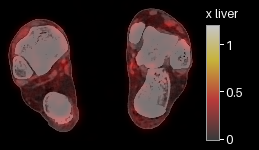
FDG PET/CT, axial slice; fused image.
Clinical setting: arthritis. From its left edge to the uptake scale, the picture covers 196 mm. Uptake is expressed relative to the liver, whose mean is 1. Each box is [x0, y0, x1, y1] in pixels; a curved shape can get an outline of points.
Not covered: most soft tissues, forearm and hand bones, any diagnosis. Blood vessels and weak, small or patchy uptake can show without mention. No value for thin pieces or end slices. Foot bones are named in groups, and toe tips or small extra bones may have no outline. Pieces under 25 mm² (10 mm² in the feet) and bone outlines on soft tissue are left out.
The slice passes through the ankles or feet.
Left fibula [169, 40, 190, 68]: mean uptake 0.1 times the liver's. Right fibula, [12, 55, 33, 79], mean uptake 0.1 times the liver's. Left tibia: [129, 22, 148, 44]. The right tibia is at [16, 25, 67, 74], mean uptake 0.1 times the liver's. Left tarsal bones, [135, 25, 179, 117], mean uptake 0.1 times the liver's. Right tarsal bones [43, 92, 71, 122]: mean uptake 0.1 times the liver's.